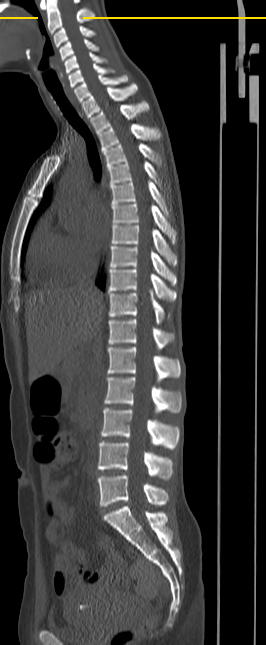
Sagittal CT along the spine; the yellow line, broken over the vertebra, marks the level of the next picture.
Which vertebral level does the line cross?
Level: C2.
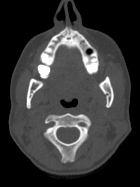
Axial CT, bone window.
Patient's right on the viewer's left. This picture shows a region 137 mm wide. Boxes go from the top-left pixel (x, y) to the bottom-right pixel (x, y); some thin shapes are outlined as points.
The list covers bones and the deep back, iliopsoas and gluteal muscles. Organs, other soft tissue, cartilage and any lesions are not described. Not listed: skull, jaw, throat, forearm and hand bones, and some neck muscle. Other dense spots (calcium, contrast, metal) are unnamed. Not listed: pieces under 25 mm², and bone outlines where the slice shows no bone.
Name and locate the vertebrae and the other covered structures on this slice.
C2: (45, 113) to (90, 161).